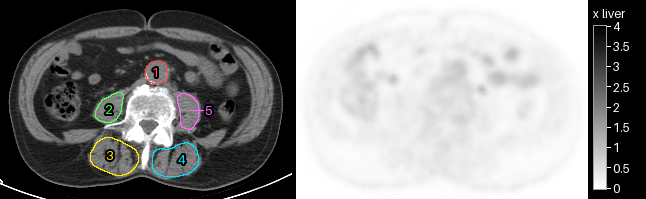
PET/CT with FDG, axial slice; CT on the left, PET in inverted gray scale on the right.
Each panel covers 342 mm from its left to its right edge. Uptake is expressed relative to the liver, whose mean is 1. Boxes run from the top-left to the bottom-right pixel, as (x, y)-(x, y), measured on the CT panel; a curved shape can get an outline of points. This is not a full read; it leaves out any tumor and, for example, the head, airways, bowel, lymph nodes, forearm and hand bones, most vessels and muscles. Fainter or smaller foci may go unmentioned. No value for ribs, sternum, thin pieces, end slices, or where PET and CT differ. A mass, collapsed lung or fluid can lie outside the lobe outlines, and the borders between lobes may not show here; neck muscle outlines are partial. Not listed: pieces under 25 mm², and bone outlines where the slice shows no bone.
Abdomen.
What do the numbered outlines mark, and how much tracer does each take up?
1: aorta, mean uptake 0.7 times the liver's
2: right psoas, mean uptake 0.3 times the liver's
3: right deep back muscles, mean uptake 0.3 times the liver's
4: left deep back muscles, mean uptake 0.3 times the liver's
5: left psoas, mean uptake 0.3 times the liver's
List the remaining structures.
Inferior vena cava: (136, 79)-(144, 84)
Vertebrae (parts of two levels): (105, 88)-(173, 145) and (128, 133)-(142, 141) and (154, 135)-(166, 144) and (142, 146)-(147, 166); mean uptake 0.5 times the liver's